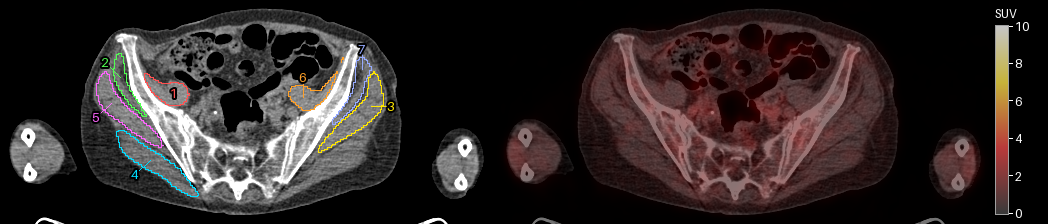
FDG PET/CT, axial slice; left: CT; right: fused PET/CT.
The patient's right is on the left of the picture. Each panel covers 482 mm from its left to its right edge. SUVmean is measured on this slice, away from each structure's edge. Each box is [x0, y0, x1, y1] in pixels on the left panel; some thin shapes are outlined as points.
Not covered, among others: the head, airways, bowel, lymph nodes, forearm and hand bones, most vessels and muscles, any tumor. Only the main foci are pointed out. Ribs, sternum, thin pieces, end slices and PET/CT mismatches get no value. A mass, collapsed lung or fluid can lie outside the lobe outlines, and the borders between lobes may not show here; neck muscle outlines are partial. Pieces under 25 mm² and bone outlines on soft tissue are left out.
Pelvic level.
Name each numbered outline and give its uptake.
1: right iliopsoas, SUVmean 0.8
2: right gluteus minimus, SUVmean 0.9
3: left gluteus medius, SUVmean 0.8
4: right gluteus maximus, SUVmean 0.7
5: right gluteus medius, SUVmean 0.8
6: left iliopsoas, SUVmean 0.8
7: left gluteus minimus, SUVmean 0.8
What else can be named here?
Left iliac artery: [288, 106, 297, 115]
Right iliac artery: [199, 100, 204, 107]
Left iliac vein: [287, 110, 294, 116]
Right iliac vein: [190, 106, 200, 115]
Left deep back muscles: [245, 188, 261, 202]
Right deep back muscles: [207, 185, 232, 201]; SUVmean 1.0
Left gluteus maximus: outline 364,133 369,138 360,161 319,179 294,195 284,196 284,191 319,159; SUVmean 0.7
Left ilium: outline 350,45 361,50 355,59 346,101 327,123 314,149 294,175 284,182 282,177 290,156 296,122 327,98; SUVmean 1.3
Right ilium: outline 119,34 135,36 135,56 144,82 154,96 180,111 183,117 183,129 189,139 187,164 190,178 131,90 127,56 116,38; SUVmean 1.2
Sacrum: [184, 117, 294, 199]; SUVmean 1.0